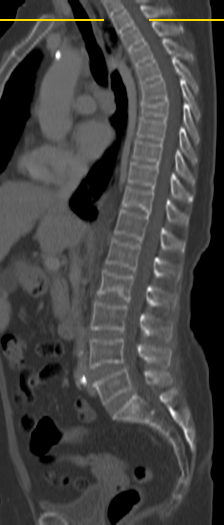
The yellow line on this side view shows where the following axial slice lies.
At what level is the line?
The line crosses the T2 vertebral body.
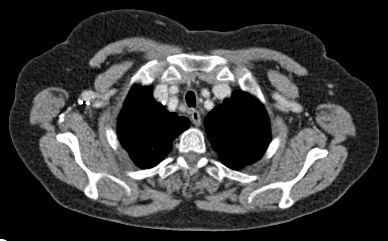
Transverse CT slice, soft-tissue window.
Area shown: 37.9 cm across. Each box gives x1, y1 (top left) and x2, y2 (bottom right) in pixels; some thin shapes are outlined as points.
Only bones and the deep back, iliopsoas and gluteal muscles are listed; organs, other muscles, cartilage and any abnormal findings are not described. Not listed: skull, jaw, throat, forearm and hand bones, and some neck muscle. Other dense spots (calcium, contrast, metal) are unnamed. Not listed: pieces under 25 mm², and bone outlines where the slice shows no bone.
T2 vertebra at x1=179 y1=129 x2=204 y2=151. Part of T3 at x1=160 y1=158 x2=185 y2=177 and x1=206 y1=167 x2=221 y2=179 and x1=199 y1=158 x2=205 y2=163. The left 1st rib is at outline 246,72 250,73 250,77 264,98 264,103 252,92 246,91 240,86 239,80 242,79. Left 2nd rib at x1=266 y1=140 x2=278 y2=157. Left 3rd rib: x1=214 y1=162 x2=255 y2=182. Right 1st rib: x1=125 y1=61 x2=155 y2=94. Right 2nd rib: x1=106 y1=130 x2=118 y2=149. Right 3rd rib: x1=130 y1=158 x2=172 y2=179. Sternum: x1=169 y1=54 x2=224 y2=70. Left clavicle: x1=217 y1=67 x2=233 y2=80. Right clavicle: x1=163 y1=65 x2=180 y2=80. The left scapula is at outline 314,148 324,149 327,153 316,159 292,186 290,205 279,205 282,192 278,188 263,190 250,200 250,193 263,186 293,179. Right scapula at outline 65,132 76,137 82,162 87,168 123,181 130,194 114,180 109,178 106,181 100,177 97,196 87,195 85,189 89,181 86,173 76,162 69,146 57,139. Left deep back muscles: x1=194 y1=173 x2=218 y2=197. The right deep back muscles are at x1=157 y1=172 x2=185 y2=196.